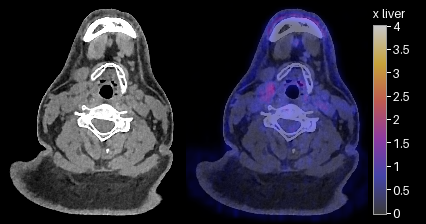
18F-FDG PET/CT, transverse slice; left: CT; right: fused PET/CT.
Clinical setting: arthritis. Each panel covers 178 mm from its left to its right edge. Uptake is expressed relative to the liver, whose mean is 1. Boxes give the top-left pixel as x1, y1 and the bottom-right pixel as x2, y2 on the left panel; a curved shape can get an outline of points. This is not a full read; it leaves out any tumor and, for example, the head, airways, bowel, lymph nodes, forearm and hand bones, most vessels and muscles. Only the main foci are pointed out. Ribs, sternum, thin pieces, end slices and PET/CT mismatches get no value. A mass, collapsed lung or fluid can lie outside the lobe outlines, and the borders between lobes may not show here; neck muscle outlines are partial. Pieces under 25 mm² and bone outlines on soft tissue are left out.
Level of the middle cervical spine.
Anatomy and uptake:
- Cervical vertebra: x1=74 y1=103 x2=133 y2=143; mean uptake 0.7 times the liver's
A focus of increased uptake lies at the level of the middle of the neck, right of the midline, in front of the spine, at x1=82 y1=85 x2=87 y2=93; peak uptake 1.7 times the liver's mean.